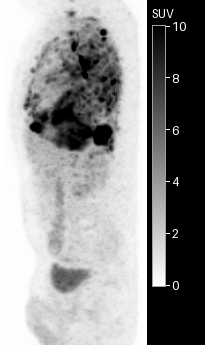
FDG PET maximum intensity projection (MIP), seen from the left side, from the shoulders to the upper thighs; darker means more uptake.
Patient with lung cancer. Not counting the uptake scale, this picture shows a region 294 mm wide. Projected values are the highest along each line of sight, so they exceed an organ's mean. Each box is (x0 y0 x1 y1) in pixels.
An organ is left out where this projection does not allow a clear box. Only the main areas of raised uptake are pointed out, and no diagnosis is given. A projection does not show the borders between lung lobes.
Organs that stand out:
- Urinary bladder: (48 262 91 296); peak SUV 7.2 in this picture
- Kidney region: (63 133 114 204); peak SUV 5.2 in this picture
An area of increased uptake lies at the levels from the chest down to the abdomen, covering (22 16 123 155); peak over SUV 10, where the scale ends.
Further areas of uptake project over the abdomen or pelvis at (55 183 64 201), (70 158 78 167) and (87 151 94 160); brightest of these: peak SUV 6.4 in this picture.